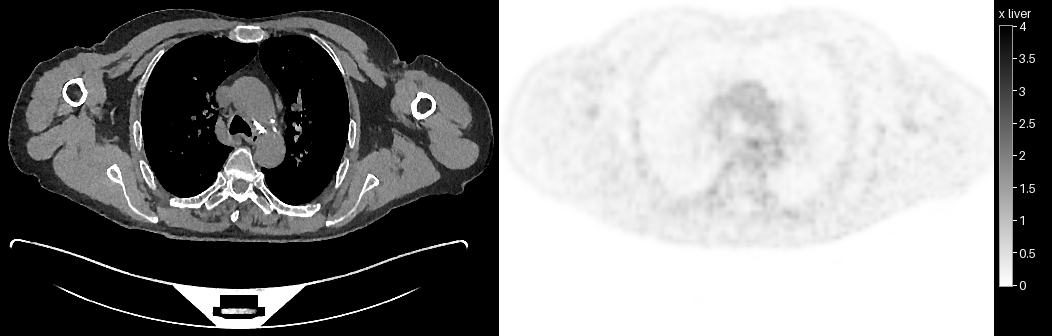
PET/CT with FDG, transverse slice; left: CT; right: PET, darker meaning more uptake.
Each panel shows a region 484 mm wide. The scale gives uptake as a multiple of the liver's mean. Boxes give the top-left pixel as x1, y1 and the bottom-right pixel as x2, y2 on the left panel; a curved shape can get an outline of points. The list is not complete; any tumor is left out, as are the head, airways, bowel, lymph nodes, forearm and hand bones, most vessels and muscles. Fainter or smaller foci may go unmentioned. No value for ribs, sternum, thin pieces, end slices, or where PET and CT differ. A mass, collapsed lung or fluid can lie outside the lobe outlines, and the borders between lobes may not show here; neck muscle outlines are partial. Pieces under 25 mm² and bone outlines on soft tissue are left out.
Thoracic level.
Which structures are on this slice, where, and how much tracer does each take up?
Anatomy and uptake:
- Lower lobe of the left lung: x1=265 y1=173 x2=329 y2=204; about 0.2 x liver
- Lower lobe of the right lung: x1=153 y1=153 x2=227 y2=197; about 0.2 x liver
- Upper lobe of the left lung: x1=259 y1=35 x2=349 y2=180; about 0.2 x liver
- Upper lobe of the right lung: x1=141 y1=35 x2=257 y2=169; about 0.2 x liver
- Aorta: x1=233 y1=76 x2=274 y2=121 and x1=255 y1=133 x2=284 y2=168; about 0.9 x liver
- Left paraspinal muscles: x1=241 y1=205 x2=274 y2=226; about 0.5 x liver
- Right paraspinal muscles: x1=201 y1=201 x2=231 y2=221; about 0.5 x liver
- Left humerus: x1=411 y1=92 x2=436 y2=118; about 0.2 x liver
- Right humerus: x1=63 y1=78 x2=86 y2=106; about 0.2 x liver
- Left scapula: outline 370,175 378,179 378,184 361,196 357,208 343,220 327,224 327,221 343,218 353,209 354,205 358,203 365,181
- Right scapula: outline 112,165 117,165 126,195 132,206 142,215 152,216 157,220 150,221 133,211 123,189 110,180 107,175 107,169
- Sternum: x1=235 y1=26 x2=263 y2=41
- Vertebrae (parts of two levels): x1=224 y1=149 x2=257 y2=177 and outline 228,178 234,179 231,189 236,195 243,195 248,189 248,181 252,181 252,191 266,199 272,211 265,214 249,198 243,201 227,198 207,209 205,202 225,188 and x1=232 y1=213 x2=237 y2=221; about 0.8 x liver
- Right ribs: x1=138 y1=50 x2=163 y2=90 and x1=134 y1=120 x2=140 y2=146 and x1=140 y1=160 x2=154 y2=187 and outline 219,173 222,173 224,178 222,186 199,206 180,207 169,203 174,197 183,199 202,193 215,183
- Left ribs: x1=311 y1=34 x2=343 y2=73 and x1=349 y1=119 x2=356 y2=146 and x1=337 y1=159 x2=348 y2=187 and outline 260,174 265,187 281,202 296,207 320,204 319,209 306,216 278,211 256,186